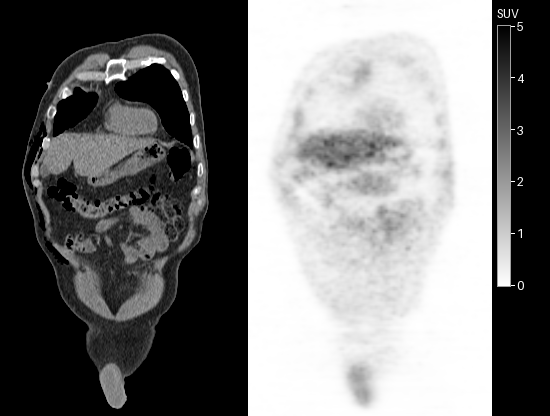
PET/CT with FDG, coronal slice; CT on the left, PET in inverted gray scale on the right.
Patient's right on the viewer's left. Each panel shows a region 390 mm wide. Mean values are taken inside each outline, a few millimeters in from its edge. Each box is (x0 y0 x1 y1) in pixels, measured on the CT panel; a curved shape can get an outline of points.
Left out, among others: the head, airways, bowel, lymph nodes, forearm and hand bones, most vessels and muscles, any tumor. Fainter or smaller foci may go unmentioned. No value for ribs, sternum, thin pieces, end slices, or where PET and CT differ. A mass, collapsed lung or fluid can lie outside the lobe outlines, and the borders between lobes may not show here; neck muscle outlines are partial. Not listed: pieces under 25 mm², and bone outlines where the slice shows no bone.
The plane lies in the front part of the trunk.
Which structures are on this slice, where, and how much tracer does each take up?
Gallbladder at (41 167 47 175). Liver, (42 135 153 175), SUVmean 2.4. Right middle lobe (53 92 96 136): SUVmean 0.3. The left upper lobe is at (116 66 190 145), SUVmean 0.3. Stomach outline 152,142 157,142 164,148 164,156 157,162 131,175 118,177 107,185 94,186 88,183 88,176 94,176 107,169 115,169 136,150: SUVmean 1.2. Myocardium at (136 109 157 134). The left ventricle is at (144 116 153 128). Right ventricle, (106 103 143 136), SUVmean 1.2. The sternum is at (105 60 126 83). Right ribs: (59 90 64 98) and (48 107 56 117). Left ribs at (151 58 164 63) and (170 71 178 80) and (182 92 187 100) and (190 114 192 125) and (193 137 197 147) and (197 163 201 175).